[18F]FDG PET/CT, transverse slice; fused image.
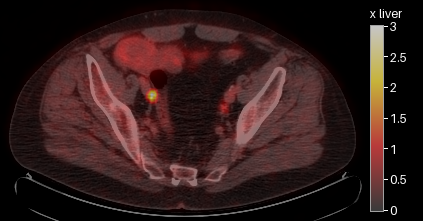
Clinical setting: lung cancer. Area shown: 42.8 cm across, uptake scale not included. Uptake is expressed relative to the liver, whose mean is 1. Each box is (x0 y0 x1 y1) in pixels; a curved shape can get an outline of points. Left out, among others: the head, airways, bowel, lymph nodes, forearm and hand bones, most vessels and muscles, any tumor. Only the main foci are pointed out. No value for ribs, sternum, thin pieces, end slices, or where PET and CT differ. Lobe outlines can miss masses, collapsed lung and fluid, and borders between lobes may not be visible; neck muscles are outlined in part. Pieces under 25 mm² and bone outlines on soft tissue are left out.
Pelvis.
Structures:
- Left external iliac artery: (229 86 234 91)
- Right external iliac artery: (139 77 144 83)
- Left external iliac vein: (224 90 234 103)
- Right external iliac vein: (141 82 149 95)
- Left gluteus maximus: (222 133 319 187); mean uptake 0.2 times the liver's
- Right gluteus maximus: (45 123 146 187); mean uptake 0.3 times the liver's
- Left gluteus medius: outline 308,72 315,74 319,84 315,130 309,134 282,137 256,146 256,140 298,103; mean uptake 0.3 times the liver's
- Right gluteus medius: outline 66,64 72,67 71,90 74,97 93,124 112,141 91,128 55,123 46,115 44,102 48,87 56,71; mean uptake 0.4 times the liver's
- Left gluteus minimus: outline 297,69 303,70 305,76 293,104 275,121 264,126 264,120 283,96 290,73; mean uptake 0.3 times the liver's
- Right gluteus minimus: outline 76,60 80,60 84,66 87,87 104,114 106,124 90,112 80,97 74,73; mean uptake 0.4 times the liver's
- Left iliopsoas: outline 279,53 284,55 283,61 272,70 251,98 246,101 240,99 235,91 238,78 251,74; mean uptake 0.3 times the liver's
- Right iliopsoas: outline 94,52 98,52 120,75 136,80 135,91 128,102 121,101 115,95 93,56; mean uptake 0.4 times the liver's
- Left ilium: (236 67 285 146); mean uptake 0.5 times the liver's
- Right ilium: outline 87,54 98,65 112,94 128,108 133,117 137,132 138,158 135,155 134,158 131,157 126,151 108,117 93,98; mean uptake 0.6 times the liver's
- Sacrum: (170 164 196 185) and (141 153 163 179) and (206 166 226 181); mean uptake 0.4 times the liver's
There is also increased uptake at (149 91 155 99) (peak over 3 x liver, where the scale ends), outside the named organs.